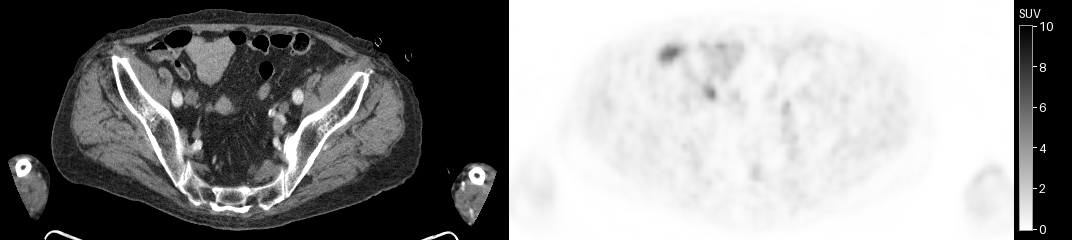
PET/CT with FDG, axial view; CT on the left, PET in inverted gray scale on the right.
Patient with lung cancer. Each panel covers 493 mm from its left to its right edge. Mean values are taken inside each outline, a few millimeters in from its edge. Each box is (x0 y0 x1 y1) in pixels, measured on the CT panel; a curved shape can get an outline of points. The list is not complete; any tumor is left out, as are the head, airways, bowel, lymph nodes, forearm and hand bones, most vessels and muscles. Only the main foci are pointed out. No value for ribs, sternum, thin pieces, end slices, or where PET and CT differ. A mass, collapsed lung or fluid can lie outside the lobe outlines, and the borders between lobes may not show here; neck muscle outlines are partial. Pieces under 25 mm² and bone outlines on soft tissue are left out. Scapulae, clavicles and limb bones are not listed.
Pelvic level.
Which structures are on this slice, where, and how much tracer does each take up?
| Structure | Location | Uptake |
|---|---|---|
| left iliac artery | (292 88 303 104) | - |
| right iliac artery | (172 89 181 105) | - |
| left iliac vein | (278 101 289 114) | - |
| right iliac vein | (184 89 197 104) | - |
| left gluteus maximus | outline 355,157 366,160 362,173 300,204 282,208 289,198 311,185 322,172 | SUVmean 0.6 |
| right gluteus maximus | outline 105,143 120,146 150,171 168,180 180,192 183,202 173,201 93,159 89,149 | SUVmean 0.6 |
| left gluteus medius | outline 387,92 398,101 400,128 394,139 382,150 352,151 321,164 319,161 336,140 375,116 | SUVmean 0.9 |
| right gluteus medius | (75 72 151 154) | SUVmean 0.8 |
| left gluteus minimus | outline 373,81 382,81 386,91 378,98 371,114 332,139 330,134 361,107 | SUVmean 0.7 |
| right gluteus minimus | outline 101,65 108,66 118,96 140,121 141,131 118,113 105,94 98,74 | SUVmean 0.6 |
| left iliopsoas | (304 58 366 110) | SUVmean 0.8 |
| right iliopsoas | outline 116,48 126,49 153,69 166,72 171,80 168,99 164,102 156,100 127,60 113,51 | SUVmean 0.7 |
| left hip bone | outline 355,72 368,74 357,110 326,137 308,170 291,193 286,194 287,143 301,121 331,101 | SUVmean 0.6 |
| right hip bone | outline 113,55 128,63 144,90 171,114 180,138 181,164 185,166 181,177 179,174 172,179 165,170 141,120 122,99 113,71 | SUVmean 0.6 |
| sacrum | (209 172 285 213) and (181 165 206 205) | SUVmean 0.5 |
Further areas of uptake in the abdomen or pelvis: (153 48 169 58); peak SUV 5.6 in this picture.